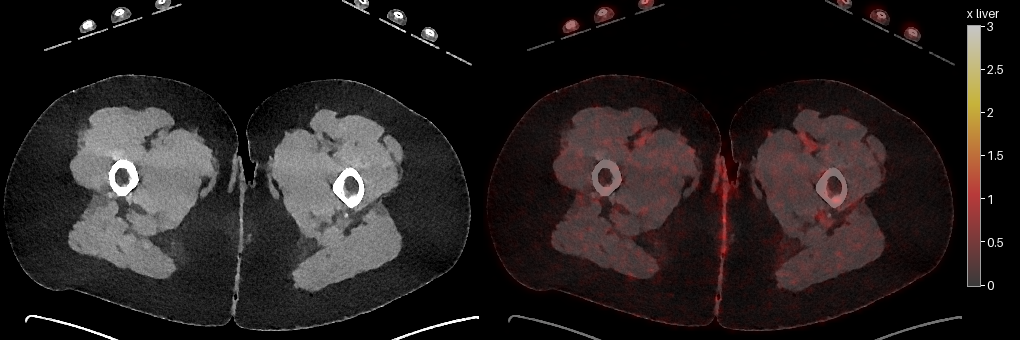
PET/CT with FDG, axial slice; left: CT; right: fused PET/CT.
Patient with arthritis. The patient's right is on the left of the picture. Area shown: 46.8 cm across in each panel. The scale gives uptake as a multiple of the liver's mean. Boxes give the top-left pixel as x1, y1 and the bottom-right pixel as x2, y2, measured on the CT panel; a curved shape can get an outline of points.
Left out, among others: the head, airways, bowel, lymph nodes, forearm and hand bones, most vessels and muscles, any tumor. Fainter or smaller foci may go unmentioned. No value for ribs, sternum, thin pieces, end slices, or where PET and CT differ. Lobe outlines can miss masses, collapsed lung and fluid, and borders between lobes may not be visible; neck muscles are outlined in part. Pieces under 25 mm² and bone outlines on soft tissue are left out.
Upper thighs.
[{"structure": "left gluteus maximus", "location": "x1=300 y1=212 x2=396 y2=286", "uptake": "mean uptake 0.2 times the liver's"}, {"structure": "right gluteus maximus", "location": "x1=83 y1=206 x2=168 y2=274", "uptake": "mean uptake 0.2 times the liver's"}, {"structure": "left femur", "location": "x1=333 y1=166 x2=364 y2=207", "uptake": "mean uptake 0.3 times the liver's"}, {"structure": "right femur", "location": "x1=109 y1=158 x2=139 y2=196", "uptake": "mean uptake 0.2 times the liver's"}]